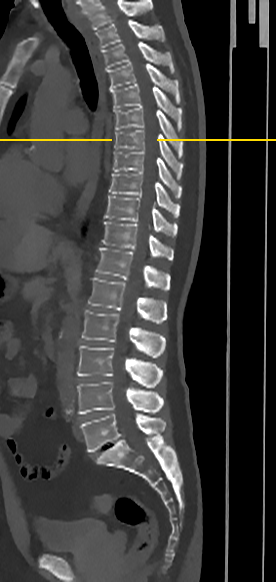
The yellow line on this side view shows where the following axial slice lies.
The line runs through the body of T7.
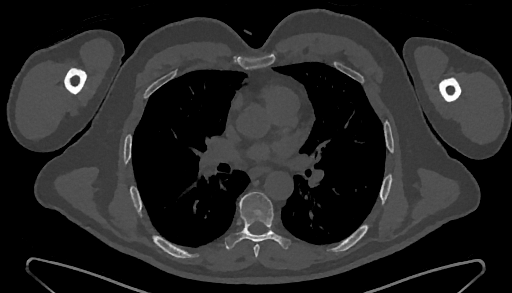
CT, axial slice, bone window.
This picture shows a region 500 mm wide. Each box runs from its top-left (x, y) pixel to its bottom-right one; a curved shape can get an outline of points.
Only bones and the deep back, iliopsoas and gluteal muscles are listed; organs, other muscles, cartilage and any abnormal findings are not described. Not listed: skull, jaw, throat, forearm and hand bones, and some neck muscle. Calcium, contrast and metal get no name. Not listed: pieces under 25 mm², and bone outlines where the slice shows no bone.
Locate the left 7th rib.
Outline (361, 226) (365, 226) (364, 234) (353, 245) (345, 250) (328, 251) (328, 249) (334, 248) (338, 243) (350, 237).
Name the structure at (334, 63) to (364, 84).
Left 4th rib.
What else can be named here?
Left humerus: (439, 76) to (461, 101)
Left 5th rib: (385, 122) to (393, 153)
Left 6th rib: (380, 175) to (391, 205)
Right 4th rib: (143, 71) to (176, 99)
Right humerus: (64, 67) to (86, 93)
Right 5th rib: (124, 135) to (131, 165)
Sternum: (239, 55) to (273, 68)
Left deep back muscles: (261, 243) to (307, 264)
Right 7th rib: outline (155, 237) (159, 237) (191, 254) (199, 254) (191, 258) (174, 256) (161, 248) (155, 242)
Right deep back muscles: (211, 242) to (251, 262)
Right 6th rib: (131, 188) to (142, 218)
Part of T6: (253, 245) to (260, 258)
T7 vertebra: (239, 191) to (274, 226) and outline (244, 230) (253, 236) (274, 233) (287, 242) (287, 245) (282, 247) (280, 242) (272, 238) (258, 242) (242, 238) (227, 249) (227, 237)